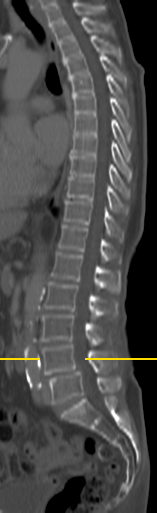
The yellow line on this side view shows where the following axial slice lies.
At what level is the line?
The slice is at L4.
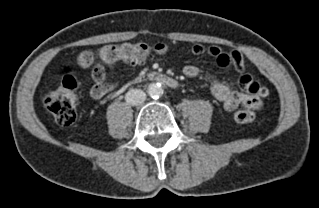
Transverse CT slice, soft-tissue window.
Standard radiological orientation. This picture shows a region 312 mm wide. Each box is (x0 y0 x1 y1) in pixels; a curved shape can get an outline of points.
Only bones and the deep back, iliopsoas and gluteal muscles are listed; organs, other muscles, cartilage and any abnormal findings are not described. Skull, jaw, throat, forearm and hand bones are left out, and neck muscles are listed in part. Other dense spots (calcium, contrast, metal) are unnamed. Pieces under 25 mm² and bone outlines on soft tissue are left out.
L4 vertebra: outline 154,102 166,105 178,130 190,138 187,142 179,141 167,152 162,162 166,176 161,179 156,158 149,151 123,147 136,133 140,109. Left deep back muscles at (168 146 224 187). Right deep back muscles at (99 152 155 188). Left psoas: (180 100 210 131). Right psoas: (108 102 132 137).